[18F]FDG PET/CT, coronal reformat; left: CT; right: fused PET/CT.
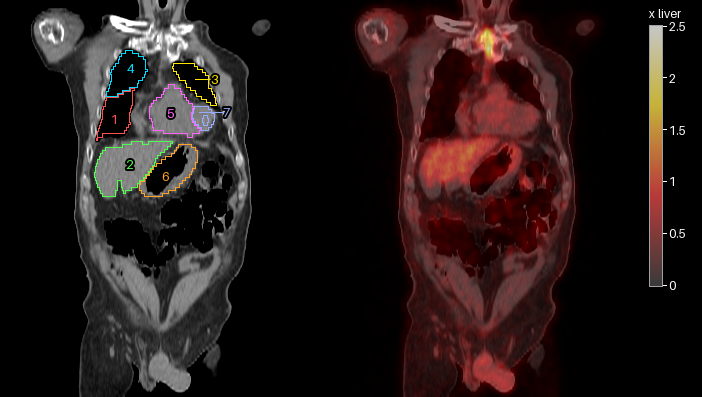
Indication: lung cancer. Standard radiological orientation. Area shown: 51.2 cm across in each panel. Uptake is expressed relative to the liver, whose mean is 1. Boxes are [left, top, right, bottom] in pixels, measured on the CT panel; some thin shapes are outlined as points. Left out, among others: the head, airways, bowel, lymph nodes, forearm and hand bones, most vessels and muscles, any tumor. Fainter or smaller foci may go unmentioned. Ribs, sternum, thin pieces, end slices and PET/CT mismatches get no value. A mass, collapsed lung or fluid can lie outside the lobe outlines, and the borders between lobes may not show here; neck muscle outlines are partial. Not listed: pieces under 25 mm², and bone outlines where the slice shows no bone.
The plane lies in the front part of the trunk.
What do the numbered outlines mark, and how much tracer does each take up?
1: middle lobe of the right lung, about 0.2 x liver
2: liver, mean uptake on this slice 0.9 times the whole liver's mean
3: upper lobe of the left lung, about 0.2 x liver
4: upper lobe of the right lung, about 0.2 x liver
5: right ventricle, about 0.6 x liver
6: stomach with its contents, about 0.5 x liver
7: heart muscle
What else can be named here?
Right atrium: [135, 116, 139, 121]
Left ventricle: [203, 116, 207, 124]
Left clavicle: [171, 25, 190, 37]
Right clavicle: [111, 16, 152, 37]; about 0.3 x liver
Right humerus: [40, 22, 63, 43]; about 0.2 x liver
Sternum: [144, 31, 181, 62]
Right ribs: [114, 50, 119, 58] and [106, 69, 109, 77] and [102, 88, 104, 99] and [97, 106, 100, 118] and [91, 122, 96, 137] and [87, 147, 91, 162]
Left ribs: [198, 59, 203, 65] and [209, 75, 212, 83] and [216, 94, 219, 102] and [223, 109, 225, 121] and [228, 125, 233, 137] and [237, 153, 241, 158]
A focus of increased uptake lies at the edge of the sternum, at [161, 44, 166, 55]; up to 2.3 x liver. Focal uptake in the chest, near the midline, next to the sternum, at [161, 28, 167, 33]: up to 2.0 x liver.